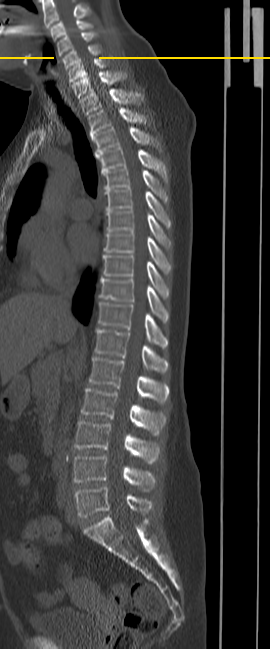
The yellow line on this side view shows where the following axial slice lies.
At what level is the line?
The slice is at C5.
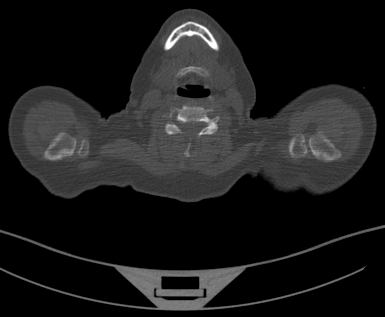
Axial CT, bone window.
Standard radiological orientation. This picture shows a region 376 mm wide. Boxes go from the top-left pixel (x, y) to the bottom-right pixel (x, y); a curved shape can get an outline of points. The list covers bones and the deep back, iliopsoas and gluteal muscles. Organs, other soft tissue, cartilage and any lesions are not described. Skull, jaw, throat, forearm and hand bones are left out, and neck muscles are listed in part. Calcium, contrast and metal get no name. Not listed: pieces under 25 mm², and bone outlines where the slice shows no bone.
C5: (167, 106) to (218, 134). The part of C6 is at (165, 123) to (180, 132). Left clavicle: (288, 136) to (307, 156). Right clavicle at (77, 140) to (88, 155). The left scapula is at (308, 130) to (339, 161). The right scapula is at (45, 132) to (76, 160). The left paraspinal muscles (part) are at (195, 144) to (212, 162). Right paraspinal muscles (part): (161, 146) to (177, 160).